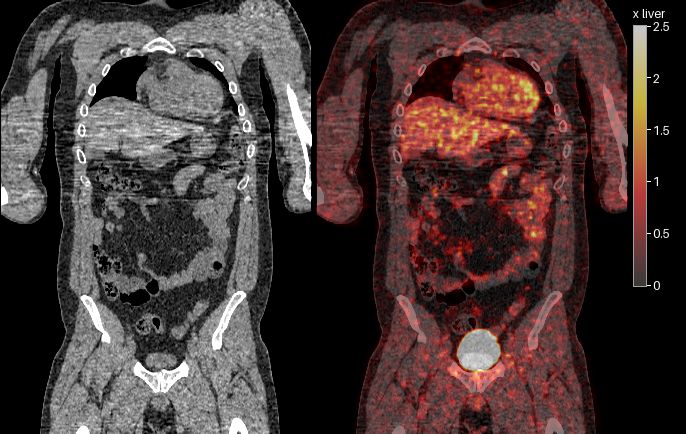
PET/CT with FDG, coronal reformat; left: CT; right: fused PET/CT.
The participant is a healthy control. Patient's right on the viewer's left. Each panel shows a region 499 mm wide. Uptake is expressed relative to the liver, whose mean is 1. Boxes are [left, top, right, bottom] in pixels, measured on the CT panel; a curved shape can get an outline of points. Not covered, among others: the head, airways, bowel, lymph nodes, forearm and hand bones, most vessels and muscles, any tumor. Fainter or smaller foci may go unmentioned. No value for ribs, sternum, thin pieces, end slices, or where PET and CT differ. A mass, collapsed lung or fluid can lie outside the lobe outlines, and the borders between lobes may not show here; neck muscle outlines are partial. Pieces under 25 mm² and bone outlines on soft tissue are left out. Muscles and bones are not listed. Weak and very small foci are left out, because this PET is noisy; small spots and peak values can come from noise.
The plane lies in the front part of the trunk.
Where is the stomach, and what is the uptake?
At [190, 132, 216, 157] and [138, 151, 174, 171]; mean uptake 0.4 times the liver's.
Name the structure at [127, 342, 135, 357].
Right external iliac or femoral vein.
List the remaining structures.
Right middle lobe: [91, 70, 144, 105]; mean uptake 0.2 times the liver's
Right external iliac artery: [126, 334, 131, 342]
Right atrium: [136, 72, 154, 94]; mean uptake 0.6 times the liver's
Liver: [84, 98, 202, 159]; here 1.0 times the whole liver's mean
Right upper lobe: [110, 57, 145, 69]
Myocardium: [181, 75, 222, 115]; mean uptake 1.1 times the liver's
Right ventricle: [149, 62, 195, 118]; mean uptake 1.0 times the liver's
Gallbladder: [90, 147, 104, 163]; mean uptake 0.4 times the liver's
Urinary bladder: [146, 353, 175, 368]; peak above 2.5 times the liver's mean, the top of the scale
Left upper lobe: outline 191,57 206,60 215,67 228,84 228,88 210,72 192,64 and [230, 98, 237, 113]
Left external iliac or femoral vein: [188, 339, 196, 357]; mean uptake 0.3 times the liver's
Left ventricle: [191, 79, 217, 110]; mean uptake 1.1 times the liver's
Left iliac artery: [191, 331, 196, 341]
On PET there is increased uptake at [141, 330, 183, 370], in or next to the urinary bladder (peak above 2.5 times the liver's mean, the top of the scale). The bladder's area of uptake on PET is larger than its outline on the CT.